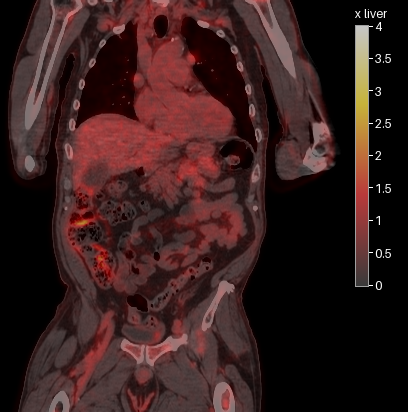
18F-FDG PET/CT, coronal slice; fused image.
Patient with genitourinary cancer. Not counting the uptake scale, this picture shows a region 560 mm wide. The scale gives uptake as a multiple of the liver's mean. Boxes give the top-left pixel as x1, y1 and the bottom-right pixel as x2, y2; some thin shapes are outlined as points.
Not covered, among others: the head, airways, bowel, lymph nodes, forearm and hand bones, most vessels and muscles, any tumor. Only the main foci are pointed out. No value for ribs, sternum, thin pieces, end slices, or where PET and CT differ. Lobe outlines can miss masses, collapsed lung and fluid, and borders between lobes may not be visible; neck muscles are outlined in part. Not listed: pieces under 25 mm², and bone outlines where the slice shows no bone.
The plane lies in the front part of the trunk.
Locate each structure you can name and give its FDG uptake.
[{"structure": "urinary bladder", "location": "x1=122 y1=323 x2=165 y2=344", "uptake": "peak uptake 1.1 times the liver's mean"}, {"structure": "gallbladder", "location": "x1=80 y1=163 x2=107 y2=194", "uptake": "mean uptake 0.6 times the liver's"}, {"structure": "liver", "location": "x1=72 y1=116 x2=184 y2=191", "uptake": "mean uptake on this slice 1.0 times the whole liver's mean"}, {"structure": "right middle lobe", "location": "x1=77 y1=84 x2=136 y2=125", "uptake": "mean uptake 0.3 times the liver's"}, {"structure": "left upper lobe", "location": "outline 185,19 190,19 198,28 212,32 229,47 229,52 234,59 235,69 239,73 243,84 247,116 253,130 254,149 237,132 236,119 230,108 215,99 196,77 193,71 195,57 190,52 182,31", "uptake": "mean uptake 0.3 times the liver's"}, {"structure": "right upper lobe", "location": "x1=85 y1=25 x2=136 y2=88", "uptake": "mean uptake 0.3 times the liver's"}, {"structure": "pancreas", "location": "x1=149 y1=164 x2=177 y2=195", "uptake": "mean uptake 0.7 times the liver's"}, {"structure": "stomach", "location": "x1=143 y1=150 x2=177 y2=175 and x1=186 y1=144 x2=213 y2=160", "uptake": "mean uptake 0.8 times the liver's"}, {"structure": "myocardium", "location": "outline 195,94 212,95 222,101 231,111 231,129 224,137 202,137 190,131 181,121 178,111 188,114 195,127 204,132 220,133 225,128 226,114 223,108 213,100 190,100 189,97", "uptake": "mean uptake 0.8 times the liver's"}, {"structure": "right atrium", "location": "x1=135 y1=89 x2=168 y2=121", "uptake": "mean uptake 0.9 times the liver's"}, {"structure": "left ventricle", "location": "x1=178 y1=98 x2=225 y2=132", "uptake": "mean uptake 0.9 times the liver's"}, {"structure": "right ventricle", "location": "x1=155 y1=111 x2=193 y2=137", "uptake": "mean uptake 0.9 times the liver's"}, {"structure": "aorta", "location": "x1=148 y1=43 x2=182 y2=107", "uptake": "mean uptake 0.9 times the liver's"}, {"structure": "left iliac or femoral artery", "location": "x1=174 y1=318 x2=179 y2=324"}, {"structure": "right iliac or femoral artery", "location": "x1=100 y1=309 x2=113 y2=329"}, {"structure": "left external iliac or femoral vein", "location": "x1=172 y1=324 x2=179 y2=333"}, {"structure": "right external iliac or femoral vein", "location": "x1=101 y1=320 x2=115 y2=349"}, {"structure": "portal and splenic vein", "location": "x1=130 y1=152 x2=134 y2=154"}, {"structure": "pulmonary artery", "location": "x1=165 y1=60 x2=188 y2=83", "uptake": "mean uptake 0.9 times the liver's"}, {"structure": "left gluteus medius", "location": "x1=225 y1=315 x2=235 y2=326"}, {"structure": "left gluteus minimus", "location": "x1=216 y1=295 x2=228 y2=336", "uptake": "mean uptake 0.2 times the liver's"}, {"structure": "left iliopsoas", "location": "outline 214,289 216,289 215,297 202,315 199,324 199,335 195,338 185,329 184,318 190,309 194,308 and x1=202 y1=345 x2=218 y2=380", "uptake": "mean uptake 0.3 times the liver's"}, {"structure": "right iliopsoas", "location": "x1=79 y1=302 x2=99 y2=345", "uptake": "mean uptake 0.2 times the liver's"}, {"structure": "left pubic bone", "location": "x1=146 y1=333 x2=188 y2=366", "uptake": "mean uptake 0.8 times the liver's"}, {"structure": "left ilium", "location": "outline 223,280 232,283 234,288 232,291 225,291 218,299 211,324 206,329 202,329 204,315 208,306 213,303 219,283", "uptake": "mean uptake 0.5 times the liver's"}, {"structure": "right pubic bone", "location": "x1=120 y1=339 x2=143 y2=363", "uptake": "mean uptake 0.7 times the liver's"}, {"structure": "right clavicle", "location": "x1=104 y1=0 x2=112 y2=2"}, {"structure": "left femur", "location": "x1=213 y1=381 x2=234 y2=411", "uptake": "mean uptake 0.6 times the liver's"}, {"structure": "right femur", "location": "x1=49 y1=390 x2=68 y2=411", "uptake": "mean uptake 0.2 times the liver's"}, {"structure": "left humerus", "location": "outline 245,0 269,0 277,25 288,44 293,60 295,78 283,65 265,30 259,13 252,3 and x1=312 y1=122 x2=329 y2=156", "uptake": "mean uptake 0.4 times the liver's"}, {"structure": "right humerus", "location": "outline 50,0 80,0 82,5 66,21 37,115 31,127 26,129 26,103 53,15 and x1=25 y1=155 x2=33 y2=171", "uptake": "mean uptake 0.3 times the liver's"}, {"structure": "right scapula", "location": "x1=87 y1=0 x2=96 y2=3"}, {"structure": "vertebra", "location": "x1=155 y1=0 x2=168 y2=2"}, {"structure": "right ribs", "location": "x1=113 y1=25 x2=124 y2=33 and x1=99 y1=40 x2=105 y2=46 and x1=89 y1=59 x2=95 y2=66 and x1=79 y1=79 x2=84 y2=87 and x1=73 y1=100 x2=78 y2=109 and x1=69 y1=119 x2=75 y2=129 and x1=64 y1=144 x2=71 y2=157"}, {"structure": "left ribs", "location": "x1=197 y1=21 x2=208 y2=27 and x1=217 y1=29 x2=224 y2=36 and x1=231 y1=45 x2=236 y2=52 and x1=236 y1=62 x2=242 y2=69 and x1=245 y1=85 x2=250 y2=93 and x1=248 y1=104 x2=254 y2=115 and x1=255 y1=128 x2=261 y2=140 and x1=253 y1=164 x2=259 y2=181 and x1=254 y1=205 x2=256 y2=209"}]